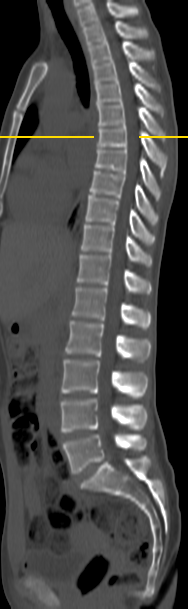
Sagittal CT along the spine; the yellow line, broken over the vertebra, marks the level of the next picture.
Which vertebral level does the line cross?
Level: T7.
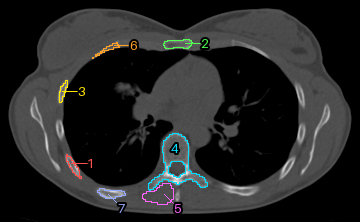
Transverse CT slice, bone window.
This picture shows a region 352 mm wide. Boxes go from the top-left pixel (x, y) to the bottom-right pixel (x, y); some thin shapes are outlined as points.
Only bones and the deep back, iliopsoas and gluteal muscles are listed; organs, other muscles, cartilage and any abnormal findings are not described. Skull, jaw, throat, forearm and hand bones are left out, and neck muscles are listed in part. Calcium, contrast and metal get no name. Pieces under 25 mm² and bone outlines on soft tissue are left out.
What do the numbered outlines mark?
1: right rib 6
2: sternum
3: right rib 4
4: T7
5: right paraspinal muscles
6: right rib 3
7: right rib 7
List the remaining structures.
Part of T6: (176, 190) to (179, 199)
Left rib 3: (238, 42) to (267, 56)
Left rib 4: (296, 85) to (304, 107)
Left rib 5: (297, 123) to (304, 144)
Left rib 6: (279, 157) to (295, 179)
Left rib 7: (222, 183) to (256, 195)
Right rib 5: (55, 120) to (64, 139)
Left scapula: outline (326, 104) (330, 112) (329, 118) (316, 135) (311, 160) (302, 173) (302, 169) (309, 158) (314, 130)
Right scapula: outline (34, 98) (47, 135) (50, 155) (59, 169) (55, 167) (47, 153) (41, 126) (30, 113) (30, 106)
Left paraspinal muscles: (182, 183) to (216, 204)